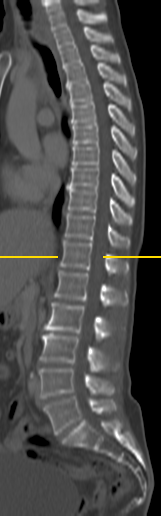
Sagittal CT along the spine; the yellow line, broken over the vertebra, marks the level of the next picture.
Level: T12.
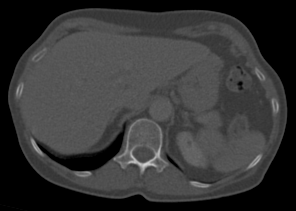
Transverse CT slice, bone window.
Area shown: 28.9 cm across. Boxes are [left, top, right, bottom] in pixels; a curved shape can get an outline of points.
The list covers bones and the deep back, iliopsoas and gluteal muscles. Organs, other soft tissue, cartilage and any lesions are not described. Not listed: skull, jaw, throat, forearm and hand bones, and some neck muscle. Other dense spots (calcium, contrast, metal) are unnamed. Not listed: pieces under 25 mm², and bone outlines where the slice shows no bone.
[{"structure": "T12 vertebra", "location": "[117, 118, 166, 174]"}, {"structure": "left 8th rib", "location": "[255, 68, 263, 79]"}, {"structure": "left 9th rib", "location": "[272, 98, 277, 111]"}, {"structure": "left 10th rib", "location": "[247, 154, 262, 168]"}, {"structure": "left 11th rib", "location": "[190, 181, 211, 187]"}, {"structure": "left 12th rib", "location": "[156, 160, 167, 173]"}, {"structure": "right 8th rib", "location": "[32, 48, 46, 60]"}, {"structure": "right 9th rib", "location": "[16, 83, 23, 96]"}, {"structure": "right 10th rib", "location": "[30, 137, 42, 154]"}, {"structure": "right 11th rib", "location": "[73, 171, 89, 176]"}, {"structure": "right 12th rib", "location": "[112, 154, 128, 168]"}, {"structure": "left deep back muscles", "location": "[144, 171, 191, 193]"}, {"structure": "right deep back muscles", "location": "[92, 166, 136, 187]"}]